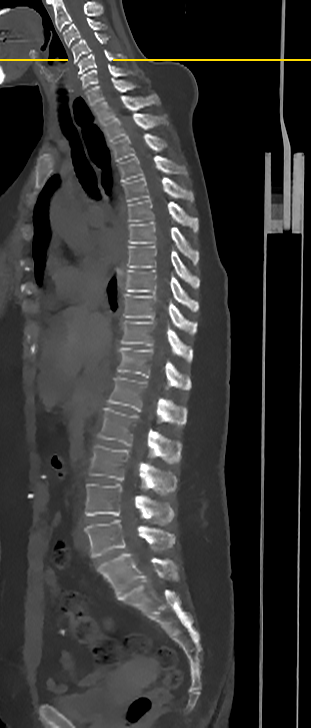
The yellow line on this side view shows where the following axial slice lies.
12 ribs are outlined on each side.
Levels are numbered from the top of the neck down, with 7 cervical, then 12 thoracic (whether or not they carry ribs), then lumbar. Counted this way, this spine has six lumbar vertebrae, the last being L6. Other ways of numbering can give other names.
The line runs through the body of C5.
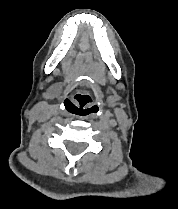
Axial CT, soft-tissue window.
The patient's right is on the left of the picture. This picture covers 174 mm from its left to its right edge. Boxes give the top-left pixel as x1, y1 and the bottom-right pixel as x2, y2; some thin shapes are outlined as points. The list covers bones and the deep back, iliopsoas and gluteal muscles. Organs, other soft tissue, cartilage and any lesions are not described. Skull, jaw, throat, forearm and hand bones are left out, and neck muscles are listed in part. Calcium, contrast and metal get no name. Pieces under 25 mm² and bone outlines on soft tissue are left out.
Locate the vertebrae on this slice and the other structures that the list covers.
[{"structure": "part of C4", "location": "x1=74 y1=122 x2=88 y2=125"}, {"structure": "C5", "location": "x1=50 y1=125 x2=102 y2=157 and x1=46 y1=138 x2=67 y2=157"}, {"structure": "part of C6", "location": "x1=51 y1=138 x2=59 y2=142"}, {"structure": "left paraspinal muscles (part)", "location": "x1=81 y1=163 x2=91 y2=171"}]